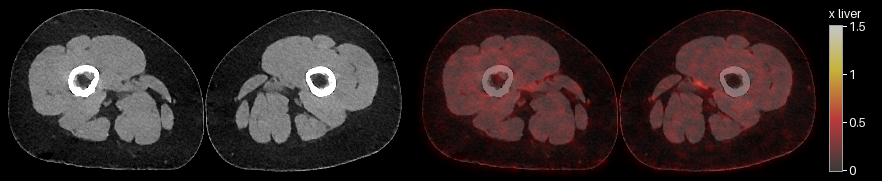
PET/CT with FDG, axial slice; left: CT; right: fused PET/CT.
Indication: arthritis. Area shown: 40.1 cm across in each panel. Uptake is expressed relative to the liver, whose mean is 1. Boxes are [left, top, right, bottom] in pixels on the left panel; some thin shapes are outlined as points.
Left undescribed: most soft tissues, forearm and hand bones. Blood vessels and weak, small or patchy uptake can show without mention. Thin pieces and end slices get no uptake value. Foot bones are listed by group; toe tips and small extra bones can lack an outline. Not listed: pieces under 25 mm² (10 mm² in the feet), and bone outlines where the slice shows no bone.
The slice passes through the thighs.
Structures:
- Left femur: [306, 65, 336, 96]; mean uptake 0.1 times the liver's
- Right femur: [67, 64, 98, 96]; mean uptake 0.2 times the liver's